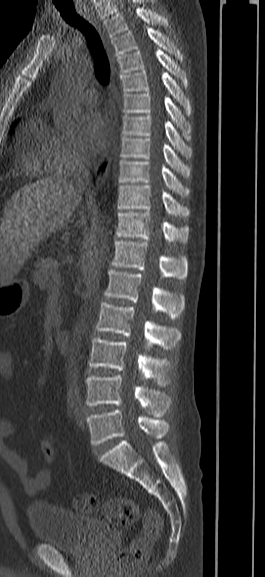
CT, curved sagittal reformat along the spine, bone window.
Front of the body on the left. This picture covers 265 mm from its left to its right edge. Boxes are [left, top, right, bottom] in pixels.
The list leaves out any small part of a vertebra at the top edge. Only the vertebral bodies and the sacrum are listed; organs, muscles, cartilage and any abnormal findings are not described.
Vertebral bodies, top to bottom:
T1: [95, 0, 115, 16] (cut by the top edge)
T2: [106, 14, 125, 32]
T3: [112, 34, 135, 52]
T4: [119, 53, 142, 72]
T5: [122, 73, 147, 90]
T6: [125, 94, 150, 112]
T7: [123, 117, 150, 135]
T8: [122, 138, 150, 156]
T9: [120, 162, 148, 180]
T10: [118, 185, 150, 208]
T11: [117, 213, 150, 237]
T12: [114, 242, 146, 266]
L1: [106, 272, 140, 299]
L2: [98, 305, 133, 334]
L3: [89, 338, 125, 367]
L4: [87, 376, 121, 405]
L5: [89, 412, 123, 442]
Sacrum and coccyx: [99, 439, 186, 564]